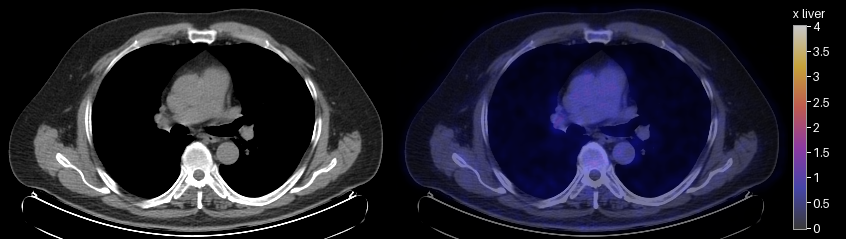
18F-FDG PET/CT, axial view; left: CT; right: fused PET/CT.
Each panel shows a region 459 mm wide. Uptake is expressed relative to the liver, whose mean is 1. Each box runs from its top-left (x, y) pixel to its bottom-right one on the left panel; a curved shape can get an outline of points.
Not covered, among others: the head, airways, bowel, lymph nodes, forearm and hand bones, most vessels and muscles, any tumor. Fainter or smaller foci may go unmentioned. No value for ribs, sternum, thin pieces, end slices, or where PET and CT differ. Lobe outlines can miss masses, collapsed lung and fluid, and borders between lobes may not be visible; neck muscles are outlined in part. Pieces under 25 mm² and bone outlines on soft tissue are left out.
The slice passes through the chest.
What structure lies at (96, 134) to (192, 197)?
Right lower lobe, mean uptake 0.3 times the liver's.
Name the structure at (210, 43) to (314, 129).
Left upper lobe, mean uptake 0.2 times the liver's.
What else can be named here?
Right upper lobe: (92, 43) to (206, 145); mean uptake 0.2 times the liver's
Right deep back muscles: (174, 188) to (196, 207); mean uptake 0.4 times the liver's
Pulmonary artery: (171, 70) to (226, 123) and (244, 130) to (253, 138); mean uptake 0.8 times the liver's
Aorta: (174, 74) to (202, 101) and (216, 142) to (238, 164); mean uptake 0.8 times the liver's
Sternum: (189, 30) to (214, 42)
Left ribs: (265, 43) to (287, 60) and (306, 79) to (316, 98) and (312, 120) to (320, 146) and outline (215, 166) (220, 177) (234, 192) (248, 198) (259, 198) (274, 192) (299, 170) (303, 170) (297, 180) (279, 197) (262, 205) (252, 205) (228, 198) (227, 190) (212, 174)
Right ribs: (106, 46) to (135, 71) and (85, 102) to (91, 141) and outline (182, 167) (185, 170) (185, 176) (170, 199) (143, 207) (145, 202) (162, 195) (175, 183) and (98, 170) to (123, 195)
Vertebrae (parts of two levels): outline (195, 143) (208, 151) (211, 159) (209, 175) (222, 189) (224, 197) (208, 183) (200, 186) (189, 184) (178, 197) (174, 197) (188, 176) (183, 154) (188, 146) and (198, 191) to (201, 208)
Left scapula: (290, 159) to (335, 192)
Left lower lobe: (220, 116) to (312, 196); mean uptake 0.3 times the liver's
Left deep back muscles: (203, 188) to (227, 208); mean uptake 0.4 times the liver's
Right scapula: outline (59, 153) (82, 173) (84, 179) (90, 185) (96, 188) (106, 187) (109, 192) (101, 192) (88, 185) (76, 169) (65, 166) (58, 161) (56, 156)